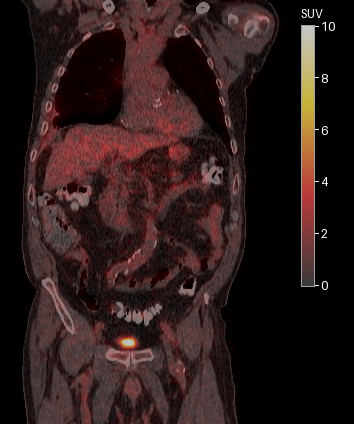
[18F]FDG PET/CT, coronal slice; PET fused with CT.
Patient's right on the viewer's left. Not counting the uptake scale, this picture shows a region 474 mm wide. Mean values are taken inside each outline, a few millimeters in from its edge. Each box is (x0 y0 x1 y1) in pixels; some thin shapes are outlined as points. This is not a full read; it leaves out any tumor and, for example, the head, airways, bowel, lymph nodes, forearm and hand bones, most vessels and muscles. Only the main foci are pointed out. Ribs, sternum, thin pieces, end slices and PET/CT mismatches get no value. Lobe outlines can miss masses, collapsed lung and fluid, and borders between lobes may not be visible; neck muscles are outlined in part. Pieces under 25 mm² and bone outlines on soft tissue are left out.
The plane lies in the middle of the trunk.
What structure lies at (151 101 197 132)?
Left ventricle, SUVmean 1.4.
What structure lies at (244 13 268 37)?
Left humerus, SUVmean 0.9.
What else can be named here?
Left thyroid lobe: (148 0 167 18); SUVmean 1.1
Left clavicle: (196 2 208 12); SUVmean 0.4
Left pubic bone: (131 349 152 365); SUVmean 1.0
Left iliopsoas: (176 308 207 357); SUVmean 0.7
Left ilium: (204 293 208 303)
Left ribs: (175 26 188 37) and (195 39 200 46) and (207 58 211 68) and (215 79 221 87) and (219 98 224 106) and (225 116 230 127) and (231 139 235 153) and (233 174 238 192)
Right ilium: outline 45,278 50,278 53,281 56,294 72,321 72,333 63,324 52,296 43,286 42,280; SUVmean 1.0
Stomach: (168 143 188 162); SUVmean 2.0
Right pubic bone: (106 347 129 367); SUVmean 1.5
Left common iliac artery: (125 270 127 273)
Pancreas: (117 184 129 203) and (170 171 183 181); SUVmean 1.2
Left femoral artery: (176 358 183 370)
Right upper lobe: (62 30 124 87); SUVmean 0.4
Inferior vena cava: (121 210 124 215)
Right iliopsoas: (62 302 92 374); SUVmean 0.7
Right middle lobe: (56 79 120 123); SUVmean 0.4
Right lower lobe: (53 111 105 128)
Right atrium: (120 96 148 130); SUVmean 1.1
Right external iliac or femoral vein: (95 328 101 340)
Right gluteus medius: (35 306 45 333)
Aorta: (130 36 162 106) and (128 218 156 267); SUVmean 1.2
Liver: (43 124 172 190); SUVmean 1.9
Right ribs: (101 23 113 29) and (83 34 89 40) and (68 49 72 57) and (57 68 63 76) and (52 84 56 93) and (45 101 50 112) and (42 122 46 132) and (31 148 35 160) and (27 186 33 203)
Right external iliac artery: (95 323 103 329)
Left upper lobe: outline 179,38 188,38 194,41 213,73 218,102 225,130 227,131 228,143 230,144 230,153 223,140 223,135 214,130 204,119 194,99 175,82 170,71 165,67 167,41; SUVmean 0.3
Right thyroid lobe: (131 0 147 18); SUVmean 1.0
Left external iliac or femoral vein: (162 334 174 367); SUVmean 0.8
Urinary bladder: (115 336 137 348); peak above SUV 10, the top of the scale
Portal and splenic vein: (106 163 130 179) and (109 152 114 157) and (162 178 166 179)
Right clavicle: (103 0 113 12); SUVmean 0.6
Gallbladder: (76 173 92 183); SUVmean 1.1
Myocardium: outline 168,94 180,94 191,99 197,105 204,120 204,127 199,134 195,136 177,136 166,132 157,132 151,128 150,118 153,118 165,128 179,133 191,133 198,128 197,114 192,107 183,100 165,104 162,99; SUVmean 1.2
Right gluteus minimus: (45 293 58 335); SUVmean 0.7
Left scapula: (228 13 236 22)
Left external iliac or femoral artery: (161 323 174 340)
Pulmonary artery: (147 68 167 89); SUVmean 1.3
Right iliac artery: (107 263 127 286)